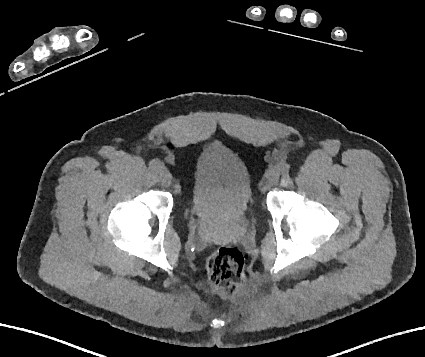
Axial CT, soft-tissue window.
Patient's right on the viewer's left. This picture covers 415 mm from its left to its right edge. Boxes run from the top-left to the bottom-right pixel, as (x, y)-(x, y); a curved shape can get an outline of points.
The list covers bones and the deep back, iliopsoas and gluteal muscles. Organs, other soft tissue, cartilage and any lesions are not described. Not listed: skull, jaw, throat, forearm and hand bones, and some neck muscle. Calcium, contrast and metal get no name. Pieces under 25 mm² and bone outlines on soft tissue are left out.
Pelvic level.
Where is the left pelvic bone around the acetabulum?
At (266, 190)-(314, 273).
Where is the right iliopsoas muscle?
At (108, 154)-(153, 188).
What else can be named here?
Right femur: (106, 199)-(151, 244)
Coccyx or lowest sacrum: (214, 317)-(223, 324)
Right pelvic bone around the acetabulum: (117, 191)-(173, 272)
Right gluteus maximus: outline (56, 237) (61, 238) (77, 262) (109, 279) (172, 292) (187, 300) (195, 325) (189, 330) (180, 330) (140, 321) (49, 281) (43, 263)
Left gluteus minimus: outline (347, 182) (353, 185) (353, 230) (344, 247) (334, 251) (334, 246) (347, 230) (348, 212) (343, 199) (343, 186)
Left femur: (287, 200)-(340, 247)
Left gluteus maximus: outline (385, 242) (392, 249) (392, 258) (386, 278) (375, 287) (326, 310) (282, 324) (250, 328) (243, 322) (246, 308) (262, 295) (346, 268)
Left gluteus medius: (347, 229)-(373, 259) and (363, 188)-(381, 210)
Right gluteus minimus: outline (91, 208) (95, 209) (102, 234) (118, 254) (109, 254) (91, 236) (88, 228) (88, 212)
Right gluteus medius: (56, 175)-(93, 259)
Left iliopsoas muscle: (294, 149)-(332, 193)